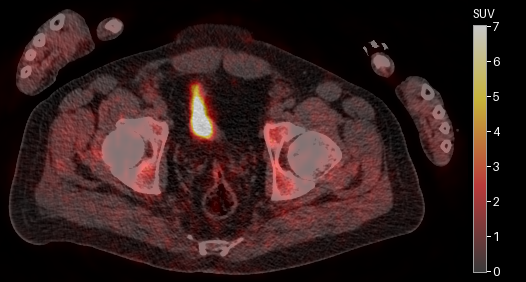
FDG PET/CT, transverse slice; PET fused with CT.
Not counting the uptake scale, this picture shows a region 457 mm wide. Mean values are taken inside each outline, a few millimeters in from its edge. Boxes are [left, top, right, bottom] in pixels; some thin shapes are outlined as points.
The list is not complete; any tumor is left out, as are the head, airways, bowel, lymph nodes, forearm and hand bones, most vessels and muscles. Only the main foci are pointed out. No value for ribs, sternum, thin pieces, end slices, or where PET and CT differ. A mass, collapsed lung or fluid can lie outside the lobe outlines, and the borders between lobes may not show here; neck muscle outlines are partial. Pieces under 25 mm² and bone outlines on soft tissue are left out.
Pelvic level.
Bladder, [189, 114, 218, 137], peak above the display maximum of SUV 7. The left external iliac or femoral artery is at [284, 97, 295, 107]. Right external iliac or femoral artery at [144, 93, 153, 103]. Left external iliac or femoral vein at [270, 104, 283, 118]. The right external iliac or femoral vein is at [153, 97, 167, 115]. The left gluteus maximus is at outline 379,188 389,193 389,204 357,226 322,233 263,255 242,258 234,252 254,231 284,214 357,201, mean SUV 0.8. The right gluteus maximus is at [39, 181, 186, 252], mean SUV 0.6. Left gluteus medius, [344, 148, 377, 196], mean SUV 1.0. Right gluteus medius [48, 125, 84, 184]: mean SUV 1.0. Left gluteus minimus outline 351,133 354,134 357,144 357,164 354,172 340,187 330,189 328,184 341,172 347,161: mean SUV 1.2. Right gluteus minimus outline 82,140 86,142 93,158 109,174 109,181 94,175 82,163 77,152: mean SUV 1.0. Left iliopsoas muscle [291, 97, 330, 126]: mean SUV 0.7. Right iliopsoas muscle, [105, 88, 143, 115], mean SUV 0.7. The left pelvic bone around the acetabulum is at [264, 122, 315, 200], mean SUV 1.8. Right iliac bone and acetabulum [111, 117, 167, 193]: mean SUV 1.3. Sacrum at [189, 235, 242, 255]. Left femur [287, 130, 341, 180]: mean SUV 0.7. Right femur, [101, 129, 144, 167], mean SUV 0.5.
On PET there is increased uptake at [191, 86, 212, 137], in or next to the bladder (peak above the display maximum of SUV 7).